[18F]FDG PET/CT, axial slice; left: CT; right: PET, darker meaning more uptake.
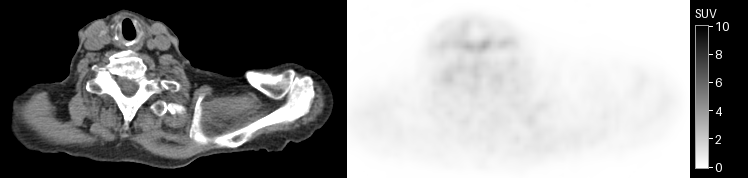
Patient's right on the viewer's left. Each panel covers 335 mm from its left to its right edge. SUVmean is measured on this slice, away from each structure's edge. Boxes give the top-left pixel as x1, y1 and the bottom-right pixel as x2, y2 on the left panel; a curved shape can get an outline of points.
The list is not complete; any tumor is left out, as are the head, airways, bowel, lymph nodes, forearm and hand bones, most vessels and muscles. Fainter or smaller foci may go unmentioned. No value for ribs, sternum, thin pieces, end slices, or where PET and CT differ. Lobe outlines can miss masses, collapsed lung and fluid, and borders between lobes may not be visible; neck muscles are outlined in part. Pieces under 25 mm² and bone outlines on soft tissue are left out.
Level of the thoracic inlet.
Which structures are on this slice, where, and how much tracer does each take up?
[{"structure": "left deep back muscles", "location": "x1=134 y1=108 x2=159 y2=138", "uptake": "SUVmean 1.0"}, {"structure": "right deep back muscles", "location": "x1=91 y1=97 x2=119 y2=133", "uptake": "SUVmean 0.9"}, {"structure": "left clavicle", "location": "x1=246 y1=71 x2=293 y2=97", "uptake": "SUVmean 0.3"}, {"structure": "left scapula", "location": "outline 294,77 307,77 311,81 313,96 306,111 291,121 263,126 235,145 213,140 278,109 287,100 and x1=192 y1=97 x2=209 y2=144", "uptake": "SUVmean 0.5"}, {"structure": "vertebrae (parts of four levels)", "location": "x1=114 y1=51 x2=131 y2=56 and x1=92 y1=57 x2=145 y2=78 and outline 97,77 110,77 125,97 134,96 143,79 154,80 162,90 151,93 137,106 125,129 125,116 117,100 110,93 86,89 88,82 and x1=151 y1=102 x2=165 y2=115", "uptake": "SUVmean 1.4"}, {"structure": "left ribs", "location": "x1=162 y1=80 x2=179 y2=90 and x1=165 y1=103 x2=182 y2=112"}]
A focus of increased uptake lies in the lower neck, near the midline, at x1=133 y1=42 x2=141 y2=48; peak SUV 3.3 in this picture.